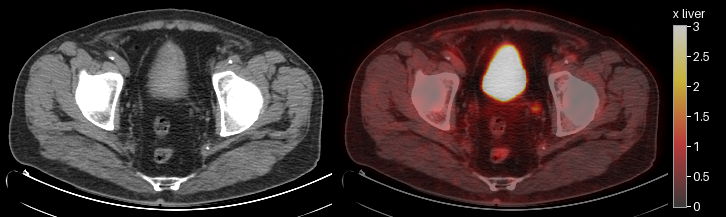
[18F]FDG PET/CT, transverse slice; left: CT; right: fused PET/CT.
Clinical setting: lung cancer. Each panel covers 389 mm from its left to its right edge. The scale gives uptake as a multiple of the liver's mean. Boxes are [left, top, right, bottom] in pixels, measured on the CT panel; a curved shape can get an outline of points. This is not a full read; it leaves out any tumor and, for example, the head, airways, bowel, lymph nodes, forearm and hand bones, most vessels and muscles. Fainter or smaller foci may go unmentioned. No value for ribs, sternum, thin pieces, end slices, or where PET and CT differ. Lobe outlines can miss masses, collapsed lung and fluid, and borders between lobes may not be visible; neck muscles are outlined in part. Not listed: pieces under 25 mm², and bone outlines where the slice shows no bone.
The slice passes through the pelvis.
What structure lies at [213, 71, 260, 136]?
Left iliac bone and acetabulum, about 0.4 x liver.
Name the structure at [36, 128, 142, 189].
Right gluteus maximus, about 0.3 x liver.
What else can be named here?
Right gluteus medius: [26, 67, 62, 131]; about 0.4 x liver
Sacrum: outline 138,173 148,178 182,179 192,176 182,181 176,189 171,188 169,184 161,184 157,190
Left external iliac or femoral vein: [215, 60, 227, 71]
Right iliopsoas muscle: [73, 51, 113, 73]; about 0.5 x liver
Left external iliac or femoral artery: [228, 55, 239, 63]
Left femur: [227, 83, 262, 116]; about 0.2 x liver
Left gluteus maximus: [188, 139, 295, 190]; about 0.3 x liver
Left iliopsoas muscle: [233, 56, 274, 78]; about 0.4 x liver
Left gluteus minimus: [259, 79, 286, 128]; about 0.3 x liver
Left gluteus medius: [271, 82, 307, 138]; about 0.3 x liver
Right gluteus minimus: [55, 72, 86, 122]; about 0.5 x liver
Bladder: [152, 44, 185, 96]; peak above the display maximum of 3 x liver
Right femur: [91, 85, 104, 98]
Right external iliac or femoral vein: [115, 57, 128, 74]
Right external iliac or femoral artery: [106, 51, 117, 60]
Right iliac bone and acetabulum: [76, 71, 122, 129]; about 0.5 x liver